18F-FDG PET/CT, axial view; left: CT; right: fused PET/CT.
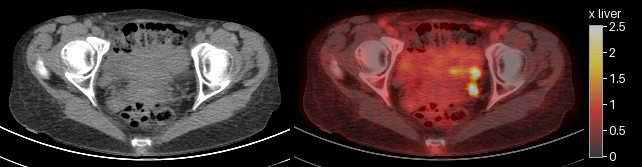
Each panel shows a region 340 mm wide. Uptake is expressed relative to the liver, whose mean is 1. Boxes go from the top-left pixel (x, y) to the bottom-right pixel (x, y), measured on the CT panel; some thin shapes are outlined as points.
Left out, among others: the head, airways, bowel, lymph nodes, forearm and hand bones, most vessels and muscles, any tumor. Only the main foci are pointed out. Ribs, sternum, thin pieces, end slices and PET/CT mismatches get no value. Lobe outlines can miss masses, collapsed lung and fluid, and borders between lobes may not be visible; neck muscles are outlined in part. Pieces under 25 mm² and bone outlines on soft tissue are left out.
Pelvis.
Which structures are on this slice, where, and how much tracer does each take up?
Left external iliac or femoral artery: (205, 27) to (212, 34). The right external iliac or femoral artery is at (84, 20) to (91, 27). Left external iliac or femoral vein at (195, 31) to (204, 42). The right external iliac or femoral vein is at (91, 26) to (101, 35). Left gluteus maximus, outline (254, 85) (256, 87) (249, 100) (229, 116) (175, 137) (166, 136) (167, 130) (181, 119), about 0.3 x liver. The right gluteus maximus is at outline (44, 85) (85, 101) (115, 123) (121, 137) (115, 138) (70, 117) (51, 97), about 0.3 x liver. The left gluteus medius is at (246, 48) to (266, 86). Right gluteus medius: (27, 41) to (40, 73). Left gluteus minimus at (237, 44) to (250, 78). Right gluteus minimus: (41, 55) to (49, 67). The left iliopsoas muscle is at (207, 29) to (231, 44), about 0.3 x liver. The right iliopsoas muscle is at (66, 22) to (87, 35). The left pelvic bone around the acetabulum is at (192, 44) to (228, 108), about 0.4 x liver. Right pelvic bone around the acetabulum, outline (89, 37) (109, 43) (93, 74) (92, 102) (66, 77) (66, 73) (80, 71) (90, 61) (91, 51) (86, 44), about 0.6 x liver. Coccyx or lowest sacrum at (132, 139) to (150, 145). Left femur (202, 48) to (231, 81): about 0.1 x liver. The right femur is at (61, 40) to (94, 73) and (38, 62) to (45, 73), about 0.3 x liver.
There is also increased uptake at (175, 84) to (183, 94) (peak above the display maximum of 2.5 x liver), outside the named organs. Uptake is also increased at (178, 69) to (185, 78) (peak above the display maximum of 2.5 x liver).